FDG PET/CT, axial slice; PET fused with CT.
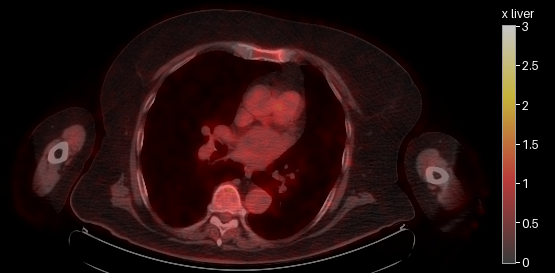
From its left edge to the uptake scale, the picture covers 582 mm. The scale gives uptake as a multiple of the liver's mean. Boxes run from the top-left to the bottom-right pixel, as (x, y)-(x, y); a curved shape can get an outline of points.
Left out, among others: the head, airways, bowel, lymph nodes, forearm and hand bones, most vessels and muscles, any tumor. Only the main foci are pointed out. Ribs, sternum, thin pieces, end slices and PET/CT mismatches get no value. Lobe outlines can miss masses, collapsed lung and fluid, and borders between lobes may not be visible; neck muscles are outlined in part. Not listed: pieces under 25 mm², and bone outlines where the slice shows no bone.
Thoracic level.
Left lower lobe, (249, 155)-(340, 239), mean uptake 0.2 times the liver's. The right lower lobe is at (143, 134)-(243, 226), mean uptake 0.2 times the liver's. Right middle lobe, (154, 96)-(236, 148), mean uptake 0.2 times the liver's. Left upper lobe (281, 65)-(345, 162): mean uptake 0.2 times the liver's. The right upper lobe is at outline (213, 51) (244, 60) (273, 63) (279, 67) (255, 76) (239, 95) (236, 105) (196, 95) (169, 110) (158, 120) (154, 133) (145, 135) (149, 110) (166, 79) (196, 56), mean uptake 0.2 times the liver's. Left atrium, (237, 129)-(281, 165), mean uptake 0.8 times the liver's. Aorta (245, 87)-(272, 117) and (245, 188)-(271, 214): mean uptake 0.8 times the liver's. Pulmonary artery (275, 94)-(297, 123): mean uptake 0.9 times the liver's. Left deep back muscles, (224, 230)-(253, 247), mean uptake 0.5 times the liver's. Right deep back muscles (194, 226)-(217, 240): mean uptake 0.5 times the liver's. Left humerus (426, 166)-(447, 183): mean uptake 0.2 times the liver's. Right humerus (48, 142)-(68, 163): mean uptake 0.2 times the liver's. The sternum is at (248, 46)-(282, 61). The vertebra is at (212, 185)-(240, 214) and (210, 219)-(236, 233), mean uptake 1.0 times the liver's. The right ribs are at (172, 57)-(191, 71) and (144, 94)-(154, 110) and (137, 130)-(143, 152) and (138, 174)-(147, 206) and (187, 206)-(211, 229). Left ribs: (345, 122)-(350, 135) and (342, 150)-(347, 169) and (313, 190)-(334, 225) and (240, 210)-(258, 239).